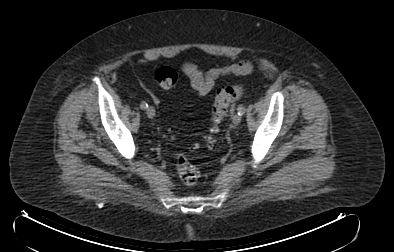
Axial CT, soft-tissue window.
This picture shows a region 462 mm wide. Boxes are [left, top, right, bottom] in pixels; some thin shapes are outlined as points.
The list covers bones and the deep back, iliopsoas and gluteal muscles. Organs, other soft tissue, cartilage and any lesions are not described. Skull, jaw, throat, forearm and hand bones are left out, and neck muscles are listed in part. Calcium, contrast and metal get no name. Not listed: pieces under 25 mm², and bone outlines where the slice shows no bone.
The slice passes through the pelvis.
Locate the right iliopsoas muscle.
Outline 107,87 137,113 138,121 133,130 129,130 122,123.
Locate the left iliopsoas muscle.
Outline 278,79 281,82 280,87 271,96 259,125 251,129 245,118 246,109.
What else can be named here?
Left gluteus medius: [270, 91, 326, 164]
Right gluteus maximus: [56, 153, 160, 212]
Right gluteus minimus: outline 89,89 95,93 99,120 114,149 96,136 87,121 85,93
Right iliac bone: outline 95,79 110,96 117,117 132,138 134,149 131,157 126,157 119,151 104,127
Left gluteus maximus: outline 321,153 327,153 332,163 332,170 325,178 290,195 267,199 238,210 228,210 225,207 228,201 276,171
Left gluteus minimus: [275, 89, 301, 143]
Left iliac bone: [252, 92, 282, 162]
Sacrum: [161, 193, 226, 211]
Right gluteus medius: [58, 94, 113, 162]